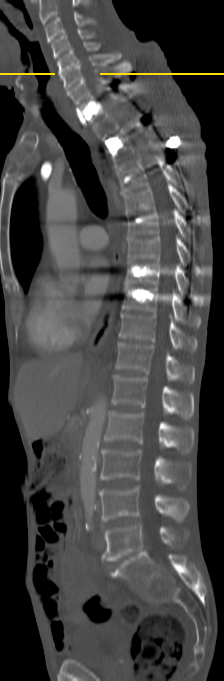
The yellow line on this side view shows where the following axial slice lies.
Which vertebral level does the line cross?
The line crosses the C6 vertebral body.
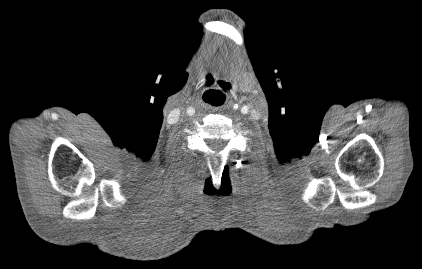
Transverse CT slice, soft-tissue window.
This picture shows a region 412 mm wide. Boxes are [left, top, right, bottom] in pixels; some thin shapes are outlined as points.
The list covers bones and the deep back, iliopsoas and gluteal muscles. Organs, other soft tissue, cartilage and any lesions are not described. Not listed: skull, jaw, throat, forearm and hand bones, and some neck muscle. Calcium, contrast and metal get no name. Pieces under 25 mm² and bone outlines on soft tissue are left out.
Labeled structures:
Part of C5: [209, 115, 223, 116]
C6: [196, 115, 234, 138]
Part of C7: outline 189,135 197,135 207,148 215,152 225,149 238,135 245,137 243,150 233,148 226,155 220,184 213,184 206,154 189,145
Left clavicle: [302, 178, 336, 205]
Right clavicle: [99, 180, 125, 205]
Left humerus: [335, 133, 383, 190]
Right humerus: [48, 137, 94, 198]
Left scapula: [336, 186, 375, 209]
Right scapula: [64, 186, 99, 220]
Left paraspinal muscles (part): [236, 181, 248, 196]
Right paraspinal muscles (part): [183, 173, 196, 193]